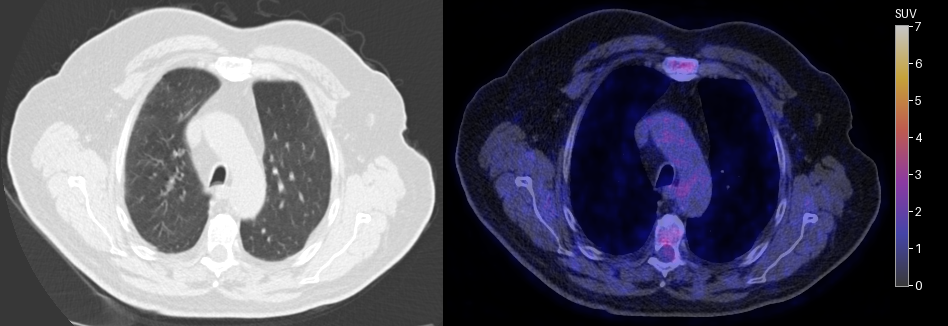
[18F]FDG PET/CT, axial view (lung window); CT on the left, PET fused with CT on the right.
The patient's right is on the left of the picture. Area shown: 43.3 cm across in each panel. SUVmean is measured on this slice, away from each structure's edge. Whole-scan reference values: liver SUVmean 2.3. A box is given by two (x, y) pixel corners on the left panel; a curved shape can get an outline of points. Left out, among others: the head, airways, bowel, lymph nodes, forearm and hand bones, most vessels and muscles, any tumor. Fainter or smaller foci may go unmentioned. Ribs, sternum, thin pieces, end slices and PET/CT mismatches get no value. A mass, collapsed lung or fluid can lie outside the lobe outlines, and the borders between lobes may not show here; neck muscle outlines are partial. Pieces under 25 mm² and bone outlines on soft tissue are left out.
Thoracic level.
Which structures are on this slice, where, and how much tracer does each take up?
Outlined structures:
- Lower lobe of the left lung: (240, 214)-(308, 261); mean SUV 0.6, well below the liver
- Lower lobe of the right lung: outline (203, 224) (196, 243) (188, 249) (176, 254) (166, 254) (157, 249)
- Upper lobe of the left lung: (252, 81)-(331, 235); mean SUV 0.4, well below the liver
- Upper lobe of the right lung: (124, 68)-(219, 247); mean SUV 0.5, well below the liver
- Aorta: (204, 113)-(263, 217); mean SUV 1.5, below the liver
- Left paraspinal muscles: (223, 268)-(254, 286); mean SUV 0.9
- Right paraspinal muscles: (177, 265)-(211, 286); mean SUV 0.8
- Left scapula: outline (359, 213) (367, 214) (370, 217) (369, 221) (361, 222) (357, 226) (352, 241) (320, 271) (316, 281) (302, 282) (303, 279) (312, 277) (351, 239) (356, 216)
- Right scapula: outline (70, 177) (83, 178) (88, 205) (94, 218) (106, 231) (112, 244) (123, 254) (111, 251) (109, 238) (89, 215) (82, 191) (77, 186) (69, 184)
- Sternum: (217, 57)-(251, 80)
- Vertebrae (parts of two levels): (215, 214)-(236, 227) and outline (212, 221) (236, 228) (231, 254) (237, 261) (250, 266) (231, 264) (217, 275) (207, 264) (201, 263) (203, 258) (214, 262) (228, 258) (228, 248) (223, 244) (208, 247); mean SUV 2.1
- Right ribs: (117, 119)-(128, 181) and (117, 207)-(128, 230) and (132, 247)-(154, 260)
- Left ribs: (328, 130)-(337, 172) and (329, 199)-(337, 224) and (294, 242)-(320, 264)